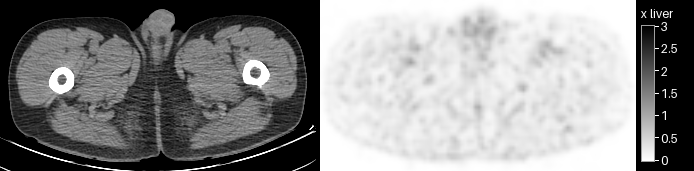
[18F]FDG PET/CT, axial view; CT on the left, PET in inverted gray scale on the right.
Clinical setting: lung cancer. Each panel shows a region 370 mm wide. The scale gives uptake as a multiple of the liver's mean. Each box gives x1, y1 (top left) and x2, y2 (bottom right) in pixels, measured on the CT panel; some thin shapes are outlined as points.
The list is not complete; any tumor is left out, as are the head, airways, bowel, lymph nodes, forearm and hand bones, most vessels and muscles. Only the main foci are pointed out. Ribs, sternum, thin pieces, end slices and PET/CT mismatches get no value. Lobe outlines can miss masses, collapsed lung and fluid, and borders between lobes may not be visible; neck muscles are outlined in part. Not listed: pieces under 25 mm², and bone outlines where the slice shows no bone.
Level of the upper thighs, below the pelvic bones.
Anatomy and uptake:
- Left gluteus maximus: x1=196 y1=99 x2=266 y2=145; mean uptake 0.3 times the liver's
- Right gluteus maximus: x1=51 y1=107 x2=119 y2=144; mean uptake 0.2 times the liver's
- Left femur: x1=243 y1=60 x2=269 y2=86; mean uptake 0.2 times the liver's
- Right femur: x1=49 y1=67 x2=73 y2=93; mean uptake 0.3 times the liver's